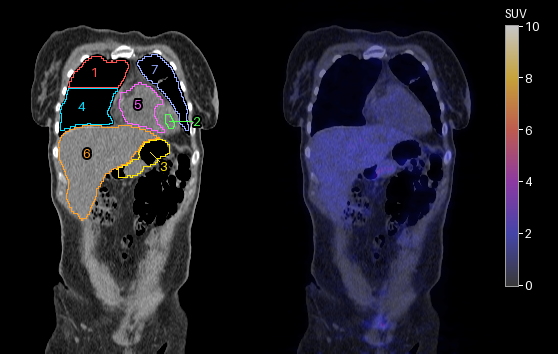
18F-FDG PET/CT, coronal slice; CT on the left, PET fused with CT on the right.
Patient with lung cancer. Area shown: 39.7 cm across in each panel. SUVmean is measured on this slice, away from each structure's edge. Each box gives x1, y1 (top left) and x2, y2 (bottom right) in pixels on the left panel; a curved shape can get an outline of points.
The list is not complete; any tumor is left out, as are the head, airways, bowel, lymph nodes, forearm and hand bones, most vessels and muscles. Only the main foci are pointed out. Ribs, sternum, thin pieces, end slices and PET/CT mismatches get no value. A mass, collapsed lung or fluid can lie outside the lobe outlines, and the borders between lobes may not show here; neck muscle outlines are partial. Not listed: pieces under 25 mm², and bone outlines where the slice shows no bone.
The plane lies in the front part of the trunk.
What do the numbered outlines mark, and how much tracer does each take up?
1: right upper lobe, SUVmean about 0.4, well below the liver
2: left ventricle
3: stomach, SUVmean about 1.1, below the liver
4: right middle lobe, SUVmean about 0.4, well below the liver
5: right ventricle, SUVmean about 1.1, below the liver
6: liver
7: left upper lobe, SUVmean about 0.4, well below the liver
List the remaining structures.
Myocardium: x1=155 y1=103 x2=178 y2=132
Sternum: x1=112 y1=45 x2=132 y2=57
Right ribs: x1=81 y1=54 x2=89 y2=61 and x1=68 y1=69 x2=72 y2=76 and x1=63 y1=86 x2=66 y2=95 and x1=57 y1=103 x2=59 y2=110 and x1=55 y1=122 x2=58 y2=132 and x1=54 y1=148 x2=57 y2=156
Left ribs: x1=153 y1=51 x2=160 y2=53 and x1=169 y1=62 x2=174 y2=68 and x1=179 y1=82 x2=184 y2=91 and x1=187 y1=103 x2=190 y2=110 and x1=190 y1=124 x2=193 y2=134 and x1=191 y1=152 x2=197 y2=160